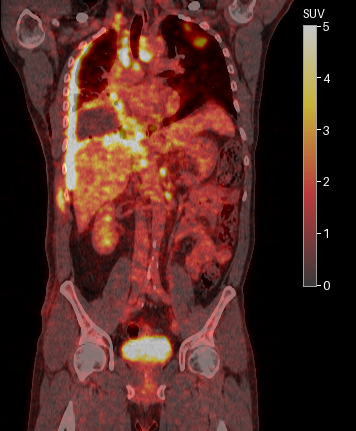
PET/CT with FDG, coronal slice; fused image.
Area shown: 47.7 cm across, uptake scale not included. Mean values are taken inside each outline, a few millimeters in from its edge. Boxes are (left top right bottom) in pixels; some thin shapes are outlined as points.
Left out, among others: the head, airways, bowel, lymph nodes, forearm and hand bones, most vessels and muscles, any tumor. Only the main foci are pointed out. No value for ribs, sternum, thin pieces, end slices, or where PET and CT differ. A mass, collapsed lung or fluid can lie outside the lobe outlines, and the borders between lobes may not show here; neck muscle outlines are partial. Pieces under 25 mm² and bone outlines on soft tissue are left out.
The plane lies in the middle of the trunk.
| Structure | Location | Uptake |
|---|---|---|
| left adrenal | (167 176 174 190) | - |
| right adrenal | (125 174 136 194) | - |
| bladder | (122 341 171 363) | peak above the display maximum of SUV 5 |
| right kidney | (91 201 117 254) | mean SUV 2.4, similar to the liver |
| liver | (68 135 130 231) and (161 107 235 145) | mean SUV 2.3 away from the focus |
| lower lobe of the left lung | (164 69 235 125) | mean SUV 0.6, well below the liver |
| middle lobe of the right lung | (71 88 104 111) and (106 92 108 96) | - |
| upper lobe of the left lung | (161 15 226 85) | mean SUV 0.5, well below the liver |
| upper lobe of the right lung | (74 30 116 89) | mean SUV 0.8, well below the liver |
| pancreas | (180 172 202 185) | mean SUV 1.4, below the liver |
| stomach with its contents | (180 137 217 177) and (157 141 177 153) | mean SUV 1.8, below the liver |
| heart muscle | (169 103 174 108) | - |
| left atrium | (128 82 163 113) | mean SUV 2.0, similar to the liver |
| aorta | (144 156 165 273) and (142 37 164 53) | mean SUV 1.7, below the liver |
| left iliac artery | (152 272 169 303) | mean SUV 1.5, below the liver |
| right iliac artery | (133 294 144 310) | - |
| left iliac vein | (143 285 158 301) and (171 319 179 334) | - |
| right iliac vein | outline 133,279 141,281 141,288 130,305 126,318 121,321 121,311 128,301 | mean SUV 1.1, below the liver |
| IVC | (133 210 147 276) | mean SUV 1.6, below the liver |
| portal or splenic vein | (176 180 180 183) | - |
| pulmonary artery | (119 69 141 83) and (151 58 179 70) | mean SUV 1.6, below the liver |
| left gluteus medius | (223 300 242 355) | mean SUV 0.6 |
| right gluteus medius | (43 298 64 357) | mean SUV 0.6 |
| left gluteus minimus | (216 307 230 361) | mean SUV 0.6 |
| right gluteus minimus | (64 300 77 348) | mean SUV 0.7 |
| left iliopsoas muscle | (169 264 221 336) and outline 222,369 222,378 219,380 218,391 216,394 211,396 208,393 209,388 218,381 219,373 | mean SUV 0.6 |
| right iliopsoas muscle | (77 257 130 331) | mean SUV 0.6 |
| left iliac bone and acetabulum | outline 227,285 232,287 235,293 219,313 219,318 212,330 213,346 210,348 201,346 195,349 193,353 187,353 184,356 184,366 180,370 180,364 178,363 180,356 178,354 180,353 181,343 203,327 206,320 218,306 220,296 | mean SUV 1.0 |
| left ischiopubic ramus | (157 384 165 400) | - |
| right iliac bone and acetabulum | outline 64,281 71,281 75,295 84,312 108,335 111,343 111,355 113,356 113,368 111,370 109,368 109,360 106,357 104,359 99,349 91,348 90,346 85,346 84,348 79,344 82,328 73,305 65,297 65,294 60,291 | mean SUV 1.0 |
| right ischiopubic ramus | (126 384 133 398) | - |
| left clavicle | (189 2 198 10) | - |
| right clavicle | (76 13 86 21) | mean SUV 0.3 |
| left femur | (188 347 218 378) and (216 420 226 430) | mean SUV 0.4 |
| right femur | (73 343 105 379) and (58 401 73 430) | mean SUV 0.5 |
| left humerus | (229 0 254 23) | mean SUV 0.4 |
| right humerus | (16 7 44 50) | mean SUV 0.5 |
| right scapula | (53 19 57 23) | - |
| right ribs | (93 28 103 38) and (79 41 85 48) and (68 56 72 66) and (64 73 69 81) and (63 88 67 96) and (63 101 67 110) and (63 116 67 126) and (62 139 66 151) and (62 163 64 173) and (65 189 67 200) | - |
| left ribs | (179 15 188 21) and (200 22 207 29) and (215 36 219 42) and (223 49 227 55) and (227 66 232 72) and (230 81 235 91) and (233 99 238 111) and (239 127 244 140) and (244 156 247 164) and (242 191 245 200) | - |
Increased uptake in or close to the right kidney lies at (105 240 108 243) and (106 217 109 220); brightest of these: SUV up to 4.8 here.
Increased uptake in the chest, right of the midline, next to the liver and the upper lobe of the right lung covers (65 43 91 188) (peak above the display maximum of SUV 5). There is a focus of increased uptake in the chest, right of the midline, next to the upper lobe of the right lung (peak above the display maximum of SUV 5), at (117 37 129 66). There is a focus of increased uptake in the chest, near the midline, next to the aorta (peak above the display maximum of SUV 5), at (139 49 150 61). An area of increased uptake lies at the edge of the liver, covering (102 126 143 153); peak above the display maximum of SUV 5. Focal uptake in the chest, right of the midline, at (109 92 123 123): peak above the display maximum of SUV 5. A focus of increased uptake lies in the chest, right of the midline, next to the pulmonary artery, at (132 64 138 68); peak above the display maximum of SUV 5.
There is also increased uptake at (59 193 62 205) (SUV up to 4.7 here), outside the named organs.